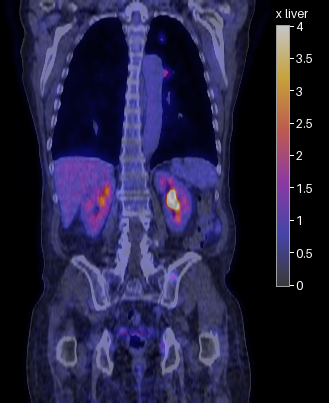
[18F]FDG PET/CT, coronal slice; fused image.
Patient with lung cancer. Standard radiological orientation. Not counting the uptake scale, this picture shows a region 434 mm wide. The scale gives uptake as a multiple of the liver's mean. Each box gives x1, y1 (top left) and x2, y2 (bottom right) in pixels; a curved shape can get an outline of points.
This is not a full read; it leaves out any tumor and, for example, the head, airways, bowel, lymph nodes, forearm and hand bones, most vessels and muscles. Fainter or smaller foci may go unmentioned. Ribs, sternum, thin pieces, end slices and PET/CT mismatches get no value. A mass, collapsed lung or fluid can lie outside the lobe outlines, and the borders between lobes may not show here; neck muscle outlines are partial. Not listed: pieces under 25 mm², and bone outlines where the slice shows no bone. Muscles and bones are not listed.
The plane lies in the back part of the trunk.
Anatomy and uptake:
- Left kidney: x1=154 y1=172 x2=192 y2=233; mean uptake 1.2 times the liver's
- Right kidney: x1=81 y1=175 x2=115 y2=236; mean uptake 1.3 times the liver's
- Liver: x1=54 y1=156 x2=113 y2=227; mean uptake on this slice 1.1 times the whole liver's mean
- Left lower lobe: x1=150 y1=84 x2=217 y2=168; mean uptake 0.2 times the liver's
- Right lower lobe: x1=52 y1=72 x2=126 y2=165; mean uptake 0.3 times the liver's
- Left upper lobe: x1=146 y1=16 x2=208 y2=102; mean uptake 0.2 times the liver's
- Right upper lobe: x1=65 y1=19 x2=126 y2=83; mean uptake 0.2 times the liver's
- Spleen: x1=171 y1=156 x2=216 y2=190; mean uptake 0.8 times the liver's
- Aorta: x1=143 y1=56 x2=162 y2=155; mean uptake 0.8 times the liver's
Increased uptake in or close to the left kidney lies at x1=166 y1=187 x2=180 y2=221; peak above 4 times the liver's mean, the top of the scale. On PET there is increased uptake at x1=98 y1=184 x2=109 y2=205, in or next to the right kidney (peak uptake 3.2 times the liver's mean).
A focus of increased uptake lies in the left lung field, in or next to the left upper lobe, at x1=166 y1=69 x2=169 y2=77; peak uptake 1.7 times the liver's mean.